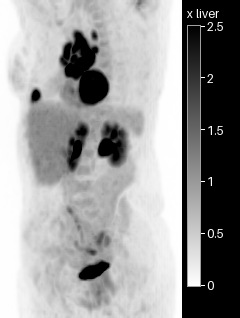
FDG PET maximum intensity projection (MIP), left anterior oblique view, rotated 45°, shoulders to thighs, in inverted gray scale.
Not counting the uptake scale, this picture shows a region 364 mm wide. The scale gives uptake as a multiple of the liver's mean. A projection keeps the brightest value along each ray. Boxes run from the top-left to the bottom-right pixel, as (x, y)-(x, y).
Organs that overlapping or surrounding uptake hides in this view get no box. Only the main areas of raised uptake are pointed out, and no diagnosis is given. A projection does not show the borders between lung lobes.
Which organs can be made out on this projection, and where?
Heart (53, 62)-(106, 110): peak above 2.5 times the liver's mean, the top of the scale. The liver is at (25, 102)-(97, 190), projected value about 1.1 x the liver's mean. The spleen is at (100, 107)-(144, 135), projected value about 0.8 x the liver's mean. The left kidney is at (97, 119)-(131, 175), peak above 2.5 times the liver's mean, the top of the scale. Right kidney, (62, 119)-(90, 178), peak above 2.5 times the liver's mean, the top of the scale. Urinary bladder (76, 259)-(111, 280): peak above 2.5 times the liver's mean, the top of the scale.
Increased uptake in the chest, near the midline covers (59, 29)-(99, 80) (peak above 2.5 times the liver's mean, the top of the scale). Focal uptake in the chest, right of the midline, at (29, 88)-(41, 103): peak above 2.5 times the liver's mean, the top of the scale.